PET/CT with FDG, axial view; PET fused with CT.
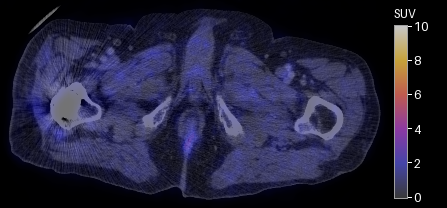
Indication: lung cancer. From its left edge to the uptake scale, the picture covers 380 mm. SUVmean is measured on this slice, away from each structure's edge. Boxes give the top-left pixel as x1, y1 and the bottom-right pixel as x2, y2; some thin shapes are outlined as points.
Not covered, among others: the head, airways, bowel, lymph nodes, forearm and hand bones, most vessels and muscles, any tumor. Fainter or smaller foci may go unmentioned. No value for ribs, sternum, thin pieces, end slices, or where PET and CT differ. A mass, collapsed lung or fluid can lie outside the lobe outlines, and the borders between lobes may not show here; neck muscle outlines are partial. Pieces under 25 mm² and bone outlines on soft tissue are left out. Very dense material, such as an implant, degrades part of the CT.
The slice passes through the pelvis.
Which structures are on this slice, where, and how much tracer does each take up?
Left gluteus maximus x1=214 y1=147 x2=328 y2=187: SUVmean 1.0. The right gluteus maximus is at x1=54 y1=139 x2=153 y2=178, SUVmean 1.0. Left inferior pubic (ischiopubic) ramus and ischium: x1=217 y1=94 x2=241 y2=136. The right inferior pubic (ischiopubic) ramus and ischium are at x1=143 y1=96 x2=170 y2=129. Left femur x1=295 y1=96 x2=343 y2=140: SUVmean 0.7. Right femur x1=51 y1=82 x2=100 y2=130: SUVmean 0.5.